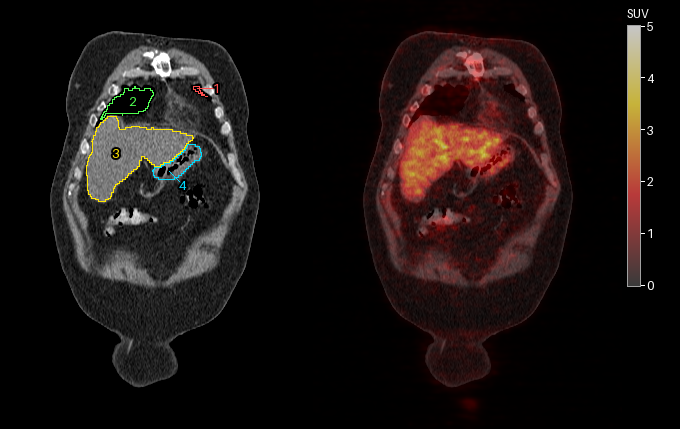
PET/CT with FDG, coronal slice; CT on the left, PET fused with CT on the right.
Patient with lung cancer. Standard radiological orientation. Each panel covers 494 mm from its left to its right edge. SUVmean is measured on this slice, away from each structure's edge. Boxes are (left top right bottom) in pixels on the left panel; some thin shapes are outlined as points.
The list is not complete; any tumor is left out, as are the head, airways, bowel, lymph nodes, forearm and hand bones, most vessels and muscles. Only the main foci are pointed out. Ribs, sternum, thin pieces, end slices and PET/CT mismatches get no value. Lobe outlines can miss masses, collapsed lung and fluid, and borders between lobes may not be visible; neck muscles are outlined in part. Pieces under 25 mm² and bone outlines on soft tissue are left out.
The plane lies in the front part of the trunk.
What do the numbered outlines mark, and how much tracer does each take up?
1: left upper lobe
2: right middle lobe, SUVmean 0.4
3: liver, SUVmean 2.3
4: stomach, SUVmean 1.5
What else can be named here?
Sternum: (150 49 169 76)
Right ribs: (97 103 105 110) and (90 114 96 125) and (81 141 88 151)
Left rib: (216 109 221 117)